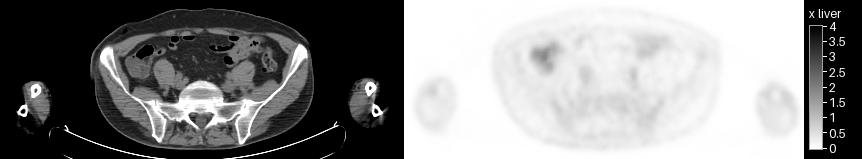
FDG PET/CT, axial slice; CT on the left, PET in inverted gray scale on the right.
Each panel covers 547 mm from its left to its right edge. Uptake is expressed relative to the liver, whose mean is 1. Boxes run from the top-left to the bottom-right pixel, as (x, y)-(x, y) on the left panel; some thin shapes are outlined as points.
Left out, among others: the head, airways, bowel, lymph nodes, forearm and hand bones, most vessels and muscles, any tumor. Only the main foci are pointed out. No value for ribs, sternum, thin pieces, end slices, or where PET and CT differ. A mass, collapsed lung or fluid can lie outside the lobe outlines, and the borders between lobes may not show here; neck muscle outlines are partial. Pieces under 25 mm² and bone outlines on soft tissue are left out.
Pelvis.
Left iliac artery: (225, 73)-(229, 77). Right iliac artery: (176, 72)-(182, 78). Left iliac vein at (222, 81)-(234, 92). The right iliac vein is at (176, 79)-(184, 89). Left deep back muscles, (206, 127)-(234, 144), mean uptake 0.4 times the liver's. The right deep back muscles are at (167, 125)-(196, 144), mean uptake 0.4 times the liver's. The left gluteus maximus is at (255, 128)-(265, 133). The left gluteus medius is at outline (303, 65) (306, 67) (306, 76) (296, 97) (264, 125) (255, 127) (254, 123) (261, 111) (284, 90), mean uptake 0.2 times the liver's. Right gluteus medius, outline (103, 71) (145, 113) (149, 120) (148, 128) (128, 117) (118, 108) (104, 81), mean uptake 0.3 times the liver's. Left psoas, (229, 62)-(253, 87), mean uptake 0.2 times the liver's. Left iliacus outline (290, 57) (289, 69) (281, 83) (266, 95) (257, 99) (252, 98) (250, 95) (253, 91) (269, 81) (280, 79): mean uptake 0.3 times the liver's. Right psoas (154, 61)-(175, 87): mean uptake 0.3 times the liver's. The right iliacus is at (134, 89)-(155, 99) and (121, 74)-(126, 84). Left ilium, outline (299, 45) (305, 49) (306, 57) (301, 60) (282, 88) (259, 108) (250, 124) (248, 136) (242, 143) (239, 143) (235, 123) (245, 108) (246, 101) (260, 102) (282, 85) (290, 71) (295, 50), mean uptake 0.6 times the liver's. Right ilium outline (105, 48) (112, 50) (115, 69) (127, 90) (141, 100) (155, 102) (157, 111) (165, 120) (160, 141) (152, 134) (152, 124) (145, 108) (124, 91) (101, 61) (100, 56): mean uptake 0.5 times the liver's. Sacrum (156, 96)-(245, 130): mean uptake 0.6 times the liver's. Vertebra at (186, 81)-(216, 89).